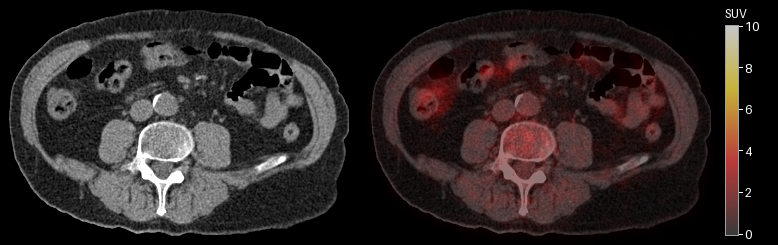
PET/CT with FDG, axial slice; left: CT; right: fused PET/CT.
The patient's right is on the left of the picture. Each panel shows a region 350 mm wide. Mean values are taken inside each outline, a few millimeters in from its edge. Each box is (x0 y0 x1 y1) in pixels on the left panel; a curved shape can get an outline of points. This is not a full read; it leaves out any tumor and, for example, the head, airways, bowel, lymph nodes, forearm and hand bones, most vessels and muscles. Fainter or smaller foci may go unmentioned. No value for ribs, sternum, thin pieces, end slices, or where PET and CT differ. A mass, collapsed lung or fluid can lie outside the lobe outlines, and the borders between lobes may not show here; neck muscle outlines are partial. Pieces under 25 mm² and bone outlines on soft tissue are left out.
Lower abdomen, at the iliac crests.
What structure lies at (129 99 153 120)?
IVC, mean SUV 1.2.
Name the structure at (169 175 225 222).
Left paraspinal muscles, mean SUV 0.9.
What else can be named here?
Right paraspinal muscles: (94 175 154 219); mean SUV 0.9
Left iliac bone: (251 155 287 172)
Aorta: (152 93 178 114); mean SUV 1.4
Vertebra: (126 121 193 214); mean SUV 2.0
Right psoas muscle: (102 119 133 162); mean SUV 0.8
Left psoas muscle: (195 123 228 165); mean SUV 0.9